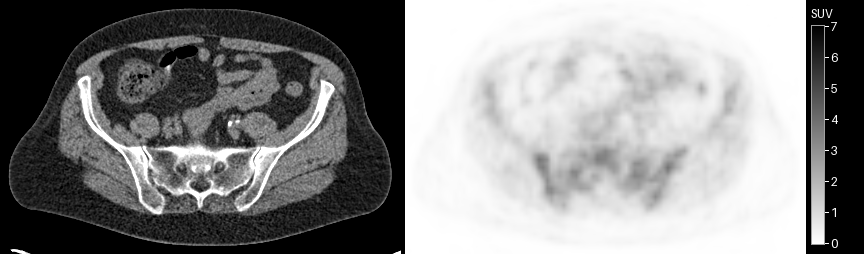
FDG PET/CT, axial slice; CT on the left, PET in inverted gray scale on the right.
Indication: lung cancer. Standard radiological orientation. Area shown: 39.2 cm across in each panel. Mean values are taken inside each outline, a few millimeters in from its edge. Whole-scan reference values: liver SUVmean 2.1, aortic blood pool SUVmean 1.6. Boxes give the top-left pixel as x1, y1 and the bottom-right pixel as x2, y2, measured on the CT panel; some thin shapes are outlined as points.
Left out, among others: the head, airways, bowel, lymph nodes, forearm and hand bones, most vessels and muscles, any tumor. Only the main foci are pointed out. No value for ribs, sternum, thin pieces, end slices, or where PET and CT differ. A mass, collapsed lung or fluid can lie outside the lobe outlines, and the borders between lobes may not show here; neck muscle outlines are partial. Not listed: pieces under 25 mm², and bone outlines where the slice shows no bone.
Pelvis.
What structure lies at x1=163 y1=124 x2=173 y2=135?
Right iliac vein.
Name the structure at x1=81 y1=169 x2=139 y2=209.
Right gluteus maximus, SUVmean about 0.8.
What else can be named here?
Left gluteus medius: outline 337,104 344,113 345,145 341,154 269,185 269,176 283,156 321,129 332,107; SUVmean about 0.9
Left deep back muscles: x1=206 y1=196 x2=231 y2=214; SUVmean about 0.8
Right gluteus medius: outline 66,113 73,115 84,132 128,167 130,185 88,161 61,151 58,127 61,116; SUVmean about 0.7
Left iliac vein: x1=229 y1=127 x2=240 y2=138
Left gluteus maximus: x1=254 y1=170 x2=331 y2=211; SUVmean about 0.7
Right gluteus minimus: x1=83 y1=119 x2=93 y2=132
Right ilium: outline 86,75 91,78 94,115 103,131 124,146 144,147 148,182 164,196 164,208 159,214 140,202 134,175 124,156 95,132 84,117 78,81; SUVmean about 2.4
Right iliopsoas: x1=94 y1=104 x2=159 y2=145; SUVmean about 0.8
Sacrum: x1=145 y1=146 x2=254 y2=206; SUVmean about 2.4
Left iliopsoas: outline 314,93 317,101 313,118 287,140 266,145 241,126 241,119 257,112 267,115 274,122 275,129 284,129 306,108; SUVmean about 0.8
Right deep back muscles: x1=169 y1=196 x2=194 y2=212; SUVmean about 0.8
Left ilium: outline 320,79 333,86 321,120 277,158 259,197 240,211 235,199 251,186 255,150 282,146 308,125 317,109; SUVmean about 2.5
Left iliac artery: x1=229 y1=116 x2=240 y2=125
Right iliac artery: x1=163 y1=118 x2=171 y2=125